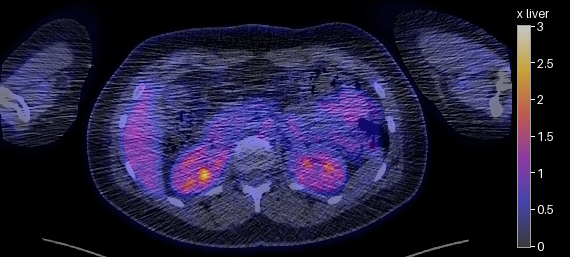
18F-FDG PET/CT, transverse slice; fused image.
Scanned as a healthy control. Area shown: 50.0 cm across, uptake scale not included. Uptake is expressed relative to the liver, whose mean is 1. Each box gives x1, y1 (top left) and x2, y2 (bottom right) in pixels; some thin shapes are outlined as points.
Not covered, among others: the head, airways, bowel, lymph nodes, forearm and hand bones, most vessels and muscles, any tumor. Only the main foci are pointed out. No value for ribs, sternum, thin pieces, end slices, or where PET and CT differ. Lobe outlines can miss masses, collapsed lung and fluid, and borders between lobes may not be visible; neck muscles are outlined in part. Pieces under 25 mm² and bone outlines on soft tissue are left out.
The slice passes through the abdomen.
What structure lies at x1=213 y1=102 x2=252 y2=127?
Pancreas, mean uptake 0.7 times the liver's.
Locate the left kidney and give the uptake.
At x1=285 y1=147 x2=346 y2=190; mean uptake 1.1 times the liver's.
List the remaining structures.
Liver: x1=124 y1=69 x2=191 y2=198; here 0.9 times the whole liver's mean
Right kidney: x1=172 y1=145 x2=225 y2=194; mean uptake 1.3 times the liver's
Aorta: x1=259 y1=122 x2=277 y2=138
Right ribs: x1=132 y1=83 x2=143 y2=99 and x1=120 y1=116 x2=125 y2=127 and x1=126 y1=162 x2=134 y2=176 and x1=206 y1=187 x2=220 y2=195 and x1=167 y1=197 x2=182 y2=206
Left humerus: x1=489 y1=68 x2=511 y2=116; mean uptake 0.1 times the liver's
Vertebrae (parts of two levels): x1=235 y1=136 x2=270 y2=152 and x1=243 y1=183 x2=268 y2=210
Left ribs: x1=374 y1=83 x2=384 y2=95 and x1=388 y1=117 x2=394 y2=132 and x1=375 y1=165 x2=385 y2=179 and x1=289 y1=183 x2=302 y2=189 and x1=328 y1=196 x2=340 y2=202
Gallbladder: x1=164 y1=84 x2=191 y2=112; mean uptake 0.3 times the liver's
Left deep back muscles: x1=263 y1=188 x2=323 y2=224; mean uptake 0.2 times the liver's
Inferior vena cava: x1=219 y1=128 x2=237 y2=140
Right deep back muscles: x1=189 y1=193 x2=251 y2=226; mean uptake 0.2 times the liver's
Spleen: x1=342 y1=147 x2=384 y2=200
Right humerus: x1=0 y1=86 x2=29 y2=121; mean uptake 0.3 times the liver's
Increased uptake in or close to the right kidney lies at x1=201 y1=170 x2=208 y2=179; peak uptake 2.7 times the liver's mean.